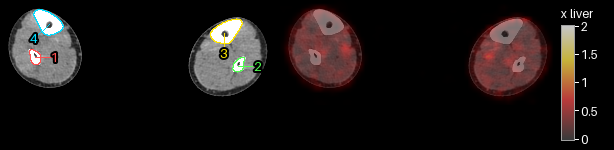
18F-FDG PET/CT, axial view; left: CT; right: fused PET/CT.
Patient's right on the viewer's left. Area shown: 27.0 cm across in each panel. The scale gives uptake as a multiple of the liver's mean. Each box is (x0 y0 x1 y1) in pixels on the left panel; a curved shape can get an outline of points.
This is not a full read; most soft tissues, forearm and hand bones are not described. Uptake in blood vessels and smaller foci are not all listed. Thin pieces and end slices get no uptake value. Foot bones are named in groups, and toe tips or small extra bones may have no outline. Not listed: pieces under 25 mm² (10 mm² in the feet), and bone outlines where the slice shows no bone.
The slice passes through the lower legs.
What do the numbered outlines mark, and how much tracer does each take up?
1: right fibula
2: left fibula
3: left tibia, mean uptake 0.1 times the liver's
4: right tibia, mean uptake 0.1 times the liver's